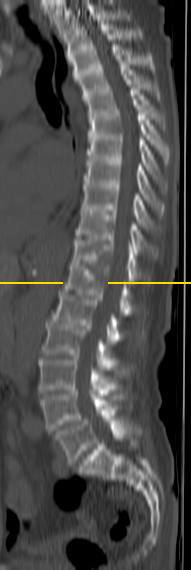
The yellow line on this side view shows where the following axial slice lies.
The slice is at T12.
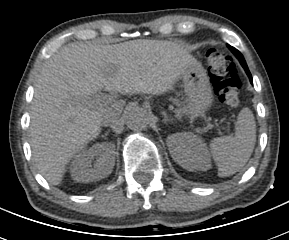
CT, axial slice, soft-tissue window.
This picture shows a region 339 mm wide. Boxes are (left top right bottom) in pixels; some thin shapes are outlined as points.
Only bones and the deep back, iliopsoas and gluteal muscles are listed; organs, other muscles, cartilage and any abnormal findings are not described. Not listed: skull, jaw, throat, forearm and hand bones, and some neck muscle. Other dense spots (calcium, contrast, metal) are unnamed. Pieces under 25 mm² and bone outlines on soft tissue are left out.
Labeled structures:
Part of T11: outline 152,184 159,188 149,193 147,199 150,206 145,208 145,200 143,196 136,190 133,191 133,189 141,188 145,190
T12: (123 135 164 197)
Left rib 6: (232 39 242 50)
Left rib 7: (253 76 260 91)
Left rib 8: (258 104 263 114)
Left rib 9: (261 135 266 149)
Left rib 10: (240 168 253 182)
Left rib 11: (192 189 212 194)
Right rib 7: (26 87 32 101)
Right rib 8: (21 114 28 128)
Right rib 9: (24 143 29 159)
Right rib 10: (36 175 48 188)
Right rib 11: (71 196 91 202)
Right rib 12: (108 175 123 188)
Left paraspinal muscles: (153 188 202 211)
Right paraspinal muscles: (90 192 140 214)